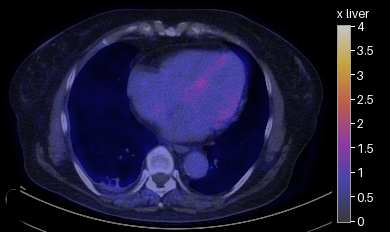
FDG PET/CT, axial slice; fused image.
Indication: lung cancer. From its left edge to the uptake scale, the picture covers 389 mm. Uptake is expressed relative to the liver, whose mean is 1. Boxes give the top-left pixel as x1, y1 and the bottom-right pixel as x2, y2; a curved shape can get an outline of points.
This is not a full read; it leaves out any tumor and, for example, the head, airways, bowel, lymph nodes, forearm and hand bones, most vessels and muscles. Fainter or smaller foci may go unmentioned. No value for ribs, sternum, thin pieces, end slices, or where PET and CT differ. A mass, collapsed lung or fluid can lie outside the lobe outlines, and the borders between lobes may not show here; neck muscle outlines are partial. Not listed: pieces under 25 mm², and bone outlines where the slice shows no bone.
The slice passes through the chest.
Anatomy and uptake:
Left lower lobe: x1=190 y1=120 x2=266 y2=194; mean uptake 0.3 times the liver's
Right lower lobe: x1=71 y1=101 x2=155 y2=175; mean uptake 0.4 times the liver's
Right middle lobe: x1=68 y1=42 x2=135 y2=121; mean uptake 0.3 times the liver's
Left upper lobe: x1=232 y1=45 x2=268 y2=123; mean uptake 0.2 times the liver's
Myocardium: outline 224,53 232,54 240,61 244,73 243,87 233,114 220,126 210,128 208,125 231,102 237,81 234,64 226,58 214,62 195,90 180,96 179,94 204,62
Left atrium: x1=161 y1=108 x2=207 y2=139; mean uptake 0.7 times the liver's
Right atrium: x1=126 y1=69 x2=170 y2=121; mean uptake 0.8 times the liver's
Left ventricle: x1=179 y1=59 x2=236 y2=124; mean uptake 0.8 times the liver's
Right ventricle: x1=154 y1=49 x2=215 y2=95; mean uptake 0.7 times the liver's
Aorta: x1=183 y1=152 x2=208 y2=178; mean uptake 0.8 times the liver's
Left deep back muscles: x1=166 y1=192 x2=201 y2=208; mean uptake 0.4 times the liver's
Right deep back muscles: x1=123 y1=191 x2=156 y2=205; mean uptake 0.6 times the liver's
Sternum: x1=161 y1=28 x2=176 y2=35
Vertebrae (parts of two levels): x1=147 y1=147 x2=173 y2=172 and x1=147 y1=175 x2=154 y2=185 and x1=165 y1=179 x2=174 y2=184 and x1=147 y1=184 x2=175 y2=195
Right ribs: x1=66 y1=71 x2=74 y2=89 and x1=62 y1=114 x2=66 y2=132 and x1=75 y1=164 x2=99 y2=195 and x1=133 y1=170 x2=147 y2=191
Left ribs: x1=265 y1=74 x2=270 y2=94 and x1=264 y1=119 x2=271 y2=138 and x1=223 y1=168 x2=251 y2=197 and x1=173 y1=171 x2=184 y2=188